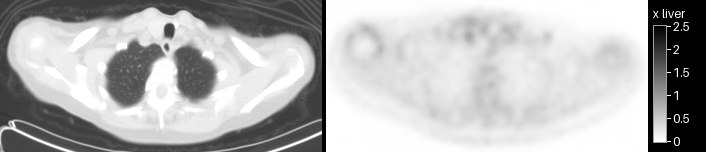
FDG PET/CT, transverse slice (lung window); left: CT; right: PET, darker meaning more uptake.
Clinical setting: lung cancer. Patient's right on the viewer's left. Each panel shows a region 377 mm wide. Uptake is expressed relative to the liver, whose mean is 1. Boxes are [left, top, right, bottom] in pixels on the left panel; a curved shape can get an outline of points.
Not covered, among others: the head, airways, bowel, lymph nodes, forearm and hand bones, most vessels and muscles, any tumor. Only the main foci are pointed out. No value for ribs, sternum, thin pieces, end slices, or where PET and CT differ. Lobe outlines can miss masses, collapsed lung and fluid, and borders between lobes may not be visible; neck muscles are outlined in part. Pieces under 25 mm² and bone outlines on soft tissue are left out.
Level of the thoracic inlet.
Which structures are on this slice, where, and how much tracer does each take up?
Left upper lobe [175, 44, 216, 102]: mean uptake 0.2 times the liver's. The right upper lobe is at [106, 40, 163, 106], mean uptake 0.2 times the liver's. Left thyroid lobe: [175, 20, 186, 38]. Right thyroid lobe: [149, 19, 167, 38]. Left deep back muscles: [165, 104, 182, 121]. Right deep back muscles at [143, 105, 157, 121]. Left clavicle at outline 237,41 262,58 274,60 274,67 254,64 239,49. The right clavicle is at outline 88,30 93,31 91,36 75,49 66,49 62,46 68,45 81,33. Right humerus: [31, 36, 43, 50]. The left scapula is at outline 289,49 294,50 301,60 300,73 289,84 266,94 250,108 244,109 287,73 282,57 and [219, 88, 233, 107], mean uptake 0.4 times the liver's. Right scapula: outline 45,66 56,69 72,83 78,81 77,66 85,68 86,79 98,85 104,94 103,109 93,109 74,96 70,87 47,71 and [54, 47, 72, 52]. The vertebrae (parts of three levels) are at [159, 60, 171, 65] and [149, 64, 172, 82] and outline 153,85 155,85 154,95 160,101 167,95 168,87 178,98 162,112 161,127 158,110 147,100, mean uptake 0.5 times the liver's. Right ribs: [116, 40, 126, 49] and [98, 63, 105, 73] and [146, 83, 149, 89] and [100, 88, 109, 99] and [117, 108, 140, 114]. Left ribs: [203, 49, 213, 58] and [217, 72, 225, 80] and [172, 85, 180, 94] and [212, 92, 221, 98] and [183, 103, 202, 111].